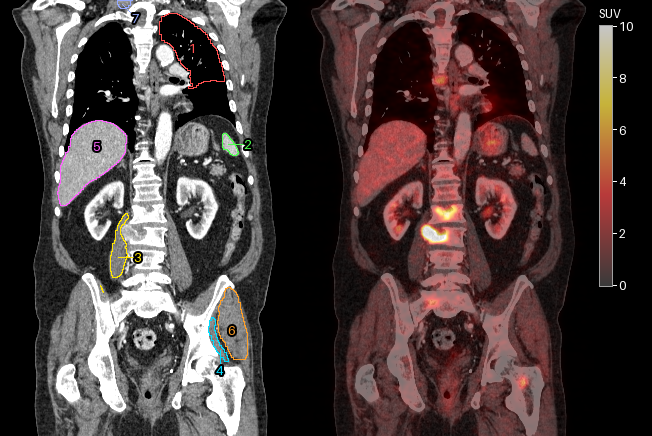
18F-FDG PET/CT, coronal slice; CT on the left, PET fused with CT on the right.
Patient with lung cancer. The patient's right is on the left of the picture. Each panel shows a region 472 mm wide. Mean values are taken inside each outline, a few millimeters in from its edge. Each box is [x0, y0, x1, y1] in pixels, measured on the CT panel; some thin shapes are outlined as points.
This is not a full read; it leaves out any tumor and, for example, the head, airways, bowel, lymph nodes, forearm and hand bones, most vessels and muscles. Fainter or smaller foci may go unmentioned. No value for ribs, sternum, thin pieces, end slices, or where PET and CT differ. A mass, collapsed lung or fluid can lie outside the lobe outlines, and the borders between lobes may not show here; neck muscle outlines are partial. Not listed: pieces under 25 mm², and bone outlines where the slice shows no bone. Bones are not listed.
The plane lies in the back part of the trunk.
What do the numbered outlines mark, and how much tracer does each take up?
1: upper lobe of the left lung, mean SUV 0.5, well below the liver
2: spleen
3: right psoas and iliacus, mean SUV 1.0
4: left gluteus minimus, mean SUV 1.1
5: liver, mean SUV 2.5
6: left gluteus medius, mean SUV 1.3
7: right paraspinal muscles
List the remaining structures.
Right adrenal: [117, 159, 125, 168]
Left kidney: [177, 176, 217, 239]; mean SUV 2.4, similar to the liver
Right kidney: [84, 180, 123, 239]; mean SUV 2.4, similar to the liver
Lower lobe of the left lung: [176, 81, 234, 127]; mean SUV 0.7, well below the liver
Lower lobe of the right lung: [65, 68, 136, 149]; mean SUV 0.6, well below the liver
Upper lobe of the right lung: [75, 23, 132, 73]; mean SUV 0.5, well below the liver
Pancreas: [209, 165, 224, 175]; mean SUV 1.7, below the liver
Stomach with its contents: [176, 122, 208, 155]; mean SUV 2.6; in or next to it: SUV up to 5.1 here
Aorta: [155, 111, 171, 160] and [156, 45, 172, 65]; mean SUV 1.6, below the liver
Portal or splenic vein: [203, 158, 210, 164]
Pulmonary artery: [169, 64, 185, 73]
Right gluteus maximus: [51, 320, 60, 352]; mean SUV 0.9
Right gluteus medius: [57, 280, 91, 362]; mean SUV 1.1
Left psoas muscle: [166, 213, 190, 285]; mean SUV 0.9
Left iliacus muscle: [191, 289, 212, 312]; mean SUV 1.0
On PET there is increased uptake at [92, 203, 96, 207] and [97, 225, 101, 230], in or next to the right kidney (brightest of these: SUV up to 5.0 here).
Focal uptake at the edge of the spine, at [122, 224, 149, 242]: peak above the display maximum of SUV 10. Focal uptake in the spine, at [135, 205, 158, 220]: SUV up to 9.0 here. There is a focus of increased uptake in the chest, near the midline (SUV up to 5.3 here), at [135, 75, 147, 83]. A focus of increased uptake lies in the left femur, at [221, 378, 226, 386]; SUV up to 5.3 here. A focus of increased uptake lies in the sacrum, at [129, 299, 138, 304]; SUV up to 4.7 here.